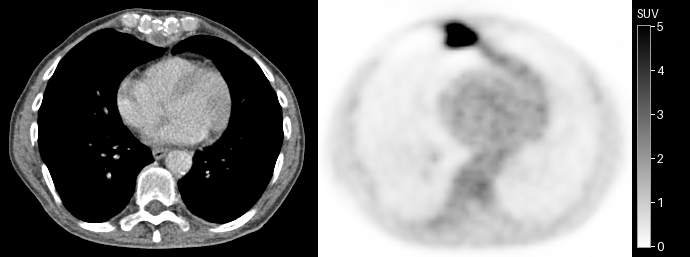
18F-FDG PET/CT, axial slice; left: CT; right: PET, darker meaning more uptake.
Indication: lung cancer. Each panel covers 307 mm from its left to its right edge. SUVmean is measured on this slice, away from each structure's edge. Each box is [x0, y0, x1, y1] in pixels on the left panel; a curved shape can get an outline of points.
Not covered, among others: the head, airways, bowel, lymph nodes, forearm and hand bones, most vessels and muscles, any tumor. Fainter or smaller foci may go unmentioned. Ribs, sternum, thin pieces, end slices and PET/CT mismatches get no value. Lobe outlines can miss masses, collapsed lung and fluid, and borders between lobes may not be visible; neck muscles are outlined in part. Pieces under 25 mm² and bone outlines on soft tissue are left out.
Chest.
| Structure | Location | Uptake |
|---|---|---|
| left lower lobe | [178, 119, 282, 222] | SUVmean 0.5 |
| right lower lobe | [38, 126, 153, 222] | SUVmean 0.5 |
| right middle lobe | [38, 35, 163, 137] | SUVmean 0.3 |
| left upper lobe | outline 198,35 223,39 253,59 276,93 280,120 249,118 229,126 235,108 234,86 229,76 200,52 189,49 172,52 184,39 | SUVmean 0.4 |
| right upper lobe | [73, 30, 125, 49] | - |
| myocardium | outline 203,66 222,70 234,92 231,120 213,137 204,133 220,120 226,105 219,78 206,75 188,97 170,102 170,96 184,79 | SUVmean 1.6 |
| left atrium | [146, 115, 205, 145] | SUVmean 1.7 |
| right atrium | [114, 78, 162, 131] | SUVmean 1.4 |
| left ventricle | [169, 76, 225, 131] | SUVmean 1.6 |
| right ventricle | [140, 55, 203, 103] | SUVmean 1.4 |
| aorta | [166, 150, 191, 174] | SUVmean 1.8 |
| left deep back muscles | [161, 224, 202, 245] | SUVmean 1.0 |
| right deep back muscles | [115, 224, 151, 242] | SUVmean 1.1 |
| sternum | [148, 24, 163, 29] | - |
| vertebrae (parts of two levels) | [121, 169, 188, 229] and [154, 230, 159, 242] | SUVmean 2.2 |
| right ribs | [43, 59, 57, 78] and [32, 93, 42, 111] and [30, 124, 37, 145] and [43, 166, 60, 203] and [81, 223, 114, 231] | - |
| left ribs | [255, 59, 273, 80] and [277, 92, 286, 106] and [283, 118, 290, 138] and [272, 155, 282, 183] and [210, 212, 253, 231] | - |
Focal uptake in the chest, near the midline, next to the right middle lobe, at [125, 21, 161, 48]: peak above SUV 5, the top of the scale.